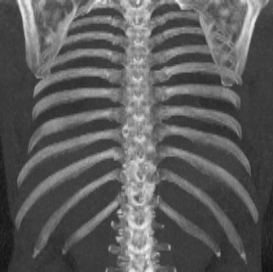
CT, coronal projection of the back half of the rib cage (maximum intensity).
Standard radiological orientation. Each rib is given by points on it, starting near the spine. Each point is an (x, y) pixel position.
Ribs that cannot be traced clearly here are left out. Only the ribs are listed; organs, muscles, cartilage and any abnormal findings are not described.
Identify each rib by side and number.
Right rib 2: (106, 4)
Left rib 2: (165, 1)
Right rib 3: (108, 19)
Left rib 3: (166, 17)
Right rib 4: (108, 36) (88, 35) (67, 40)
Left rib 4: (167, 33) (187, 29)
Right rib 5: (108, 54) (87, 52) (66, 56)
Left rib 5: (166, 55) (188, 48) (207, 51)
Right rib 6: (108, 74) (87, 71) (66, 74)
Left rib 6: (166, 73) (187, 67) (208, 68)
Right rib 7: (108, 93) (87, 92) (66, 96)
Left rib 7: (166, 93) (187, 88) (207, 91)
Right rib 8: (108, 113) (87, 117) (66, 122)
Left rib 8: (166, 112) (187, 111) (208, 116)
Right rib 9: (108, 133) (88, 138) (67, 146)
Left rib 9: (166, 129) (187, 132) (209, 139)
Right rib 10: (109, 153) (88, 162) (67, 172)
Left rib 10: (167, 152) (188, 157) (209, 168)
Right rib 11: (109, 175) (88, 189) (66, 206)
Left rib 11: (167, 175) (188, 186) (208, 202)
Right rib 12: (108, 209) (87, 228) (66, 245)
Left rib 12: (166, 208) (187, 226) (208, 241)